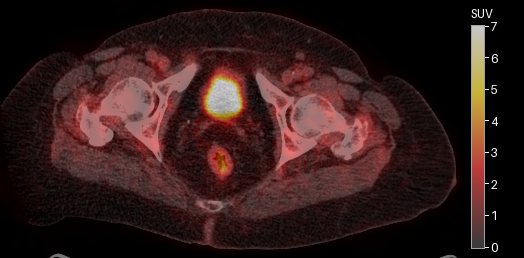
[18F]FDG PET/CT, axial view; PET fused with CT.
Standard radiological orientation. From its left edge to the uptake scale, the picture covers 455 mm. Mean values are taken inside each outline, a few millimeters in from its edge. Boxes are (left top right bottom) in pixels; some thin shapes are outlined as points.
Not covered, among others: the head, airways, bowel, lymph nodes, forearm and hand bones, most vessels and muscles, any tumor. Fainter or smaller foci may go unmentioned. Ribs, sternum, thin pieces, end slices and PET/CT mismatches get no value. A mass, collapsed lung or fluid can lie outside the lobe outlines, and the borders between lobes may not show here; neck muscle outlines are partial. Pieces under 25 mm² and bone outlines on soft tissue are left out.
The slice passes through the pelvis.
Urinary bladder (200 67 246 113): peak above SUV 7, the top of the scale. Left femoral artery: (295 67 313 77). Right femoral artery at (146 50 156 62). Left femoral vein at (281 70 294 83). The right femoral vein is at (157 56 170 69). Left gluteus maximus (240 150 385 217): SUVmean 0.8. Right gluteus maximus, (55 138 190 209), SUVmean 0.7. The right gluteus medius is at (66 112 77 129). Left iliopsoas (303 76 344 109): SUVmean 1.0. Right iliopsoas (115 56 150 74): SUVmean 1.0. Left hip bone around the acetabulum, outline 257,70 281,92 293,96 293,102 285,110 288,128 293,130 293,126 298,132 314,138 316,143 286,160 279,168 281,132 277,112 261,95 255,80, SUVmean 1.6. Right hip bone around the acetabulum outline 192,63 199,66 193,79 166,101 157,129 157,157 127,129 127,121 136,121 157,109 160,98 154,89 152,91 152,83 176,75: SUVmean 1.3. Coccyx or lowest sacrum: (198 201 223 211). The left femur is at (291 94 367 158), SUVmean 1.1. Right femur (77 77 153 145): SUVmean 1.1.